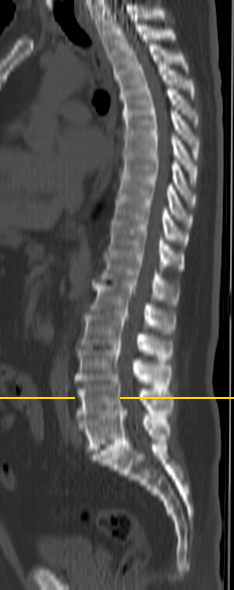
The yellow line on this side view shows where the following axial slice lies.
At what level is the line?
The line runs through the body of L4.
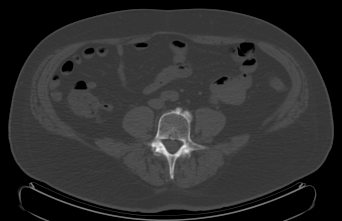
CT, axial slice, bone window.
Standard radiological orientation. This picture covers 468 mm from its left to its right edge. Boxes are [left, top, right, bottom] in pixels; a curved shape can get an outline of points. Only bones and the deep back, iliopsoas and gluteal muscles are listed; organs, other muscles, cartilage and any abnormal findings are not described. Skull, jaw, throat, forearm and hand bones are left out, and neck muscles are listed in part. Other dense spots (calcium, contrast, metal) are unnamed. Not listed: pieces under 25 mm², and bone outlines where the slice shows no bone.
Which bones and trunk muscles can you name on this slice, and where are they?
L4 vertebra at outline 177,108 186,111 190,116 189,138 204,148 191,150 189,155 180,154 174,161 172,178 166,156 161,152 154,153 155,148 148,143 154,140 160,117. Left deep back muscles at [178, 150, 222, 185]. The right deep back muscles are at [125, 149, 167, 184]. The left psoas is at [195, 108, 222, 138]. The right psoas is at [125, 107, 153, 137].